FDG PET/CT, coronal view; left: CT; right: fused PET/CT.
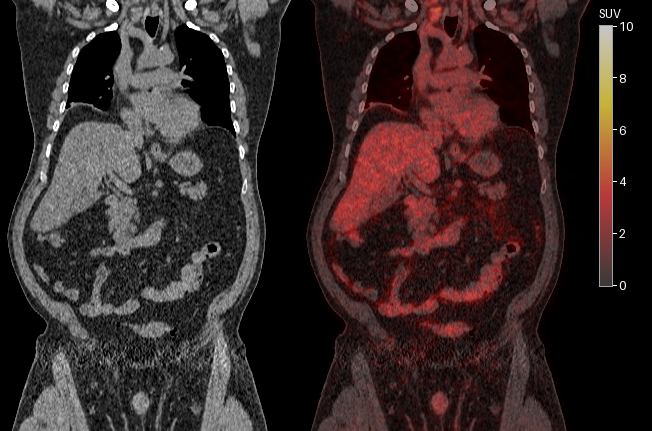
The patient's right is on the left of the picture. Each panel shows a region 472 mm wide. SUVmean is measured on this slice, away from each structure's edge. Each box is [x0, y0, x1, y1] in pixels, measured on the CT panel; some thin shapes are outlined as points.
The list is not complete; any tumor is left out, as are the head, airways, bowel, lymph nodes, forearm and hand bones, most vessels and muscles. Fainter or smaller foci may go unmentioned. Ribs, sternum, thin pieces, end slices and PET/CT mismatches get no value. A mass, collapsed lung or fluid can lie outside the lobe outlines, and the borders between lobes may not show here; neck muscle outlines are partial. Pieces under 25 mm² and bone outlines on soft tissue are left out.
The plane lies in the middle of the trunk.
Outlined structures:
- Gallbladder: outline 97,191 100,191 99,198 89,203 85,209 78,211 79,204 86,201 87,199 91,199
- Liver: [30, 120, 140, 231]
- Left lower lobe: outline 214,120 223,120 224,122 228,122 229,124 231,124 234,129 234,134 226,126 209,125
- Right middle lobe: [79, 88, 111, 110]
- Left upper lobe: [175, 26, 231, 123]; SUVmean 0.6, well below the liver
- Right upper lobe: [66, 32, 120, 106]; SUVmean 0.5, well below the liver
- Pancreas: [110, 197, 138, 235] and [180, 180, 208, 200]; SUVmean 1.9, below the liver
- Stomach: [169, 150, 202, 175]
- Left thyroid lobe: [159, 9, 161, 18]
- Right thyroid lobe: [141, 9, 146, 21]
- Myocardium: outline 176,92 193,99 198,109 198,121 196,126 184,136 169,138 162,134 159,126 174,131 184,126 190,117 190,111 184,102 170,98 171,94; SUVmean 1.9, below the liver
- Left atrium: [129, 90, 168, 125]; SUVmean 2.1, below the liver
- Right atrium: [121, 109, 140, 125]; SUVmean 2.1, below the liver
- Left ventricle: [161, 99, 189, 130]; SUVmean 2.3, below the liver
- Aorta: [138, 49, 172, 66]; SUVmean 2.0, below the liver
- Inferior vena cava: [127, 124, 142, 153]; SUVmean 2.5, similar to the liver
- Portal and splenic vein: [106, 169, 130, 194] and [178, 182, 190, 186]; SUVmean 1.8, below the liver
- Pulmonary artery: [128, 69, 173, 85]; SUVmean 2.1, below the liver
- Left clavicle: [185, 0, 195, 10]; SUVmean 0.9
- Right clavicle: [106, 0, 117, 10]; SUVmean 0.8
- Right ribs: [104, 24, 116, 31] and [86, 34, 94, 40] and [72, 47, 78, 57] and [67, 66, 71, 74] and [63, 82, 67, 91] and [60, 101, 64, 111] and [54, 120, 58, 130] and [46, 144, 48, 156] and [40, 172, 43, 179]
- Left ribs: [187, 22, 198, 29] and [209, 34, 218, 42] and [222, 49, 227, 57] and [227, 66, 231, 74] and [229, 82, 233, 91] and [230, 101, 234, 111] and [233, 120, 238, 130] and [239, 146, 243, 158] and [241, 180, 246, 192]
Focal uptake in the lower neck, right of the midline, at [135, 7, 139, 12]: peak SUV 5.0 in this picture. A focus of increased uptake lies in the lower neck or upper chest, right of the midline, at [134, 15, 136, 18]; peak SUV 3.9 in this picture.